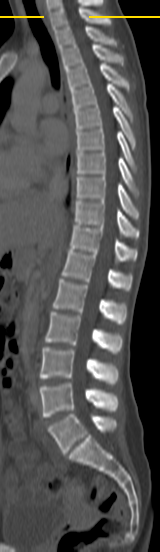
Sagittal CT along the spine; the yellow line, broken over the vertebra, marks the level of the next picture.
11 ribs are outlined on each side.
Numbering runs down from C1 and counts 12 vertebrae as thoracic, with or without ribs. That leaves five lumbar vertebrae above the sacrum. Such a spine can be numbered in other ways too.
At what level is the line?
The line crosses the T1 vertebral body.
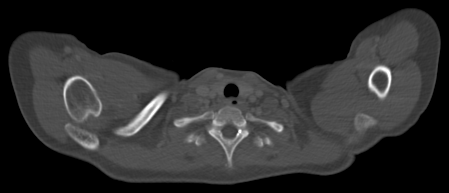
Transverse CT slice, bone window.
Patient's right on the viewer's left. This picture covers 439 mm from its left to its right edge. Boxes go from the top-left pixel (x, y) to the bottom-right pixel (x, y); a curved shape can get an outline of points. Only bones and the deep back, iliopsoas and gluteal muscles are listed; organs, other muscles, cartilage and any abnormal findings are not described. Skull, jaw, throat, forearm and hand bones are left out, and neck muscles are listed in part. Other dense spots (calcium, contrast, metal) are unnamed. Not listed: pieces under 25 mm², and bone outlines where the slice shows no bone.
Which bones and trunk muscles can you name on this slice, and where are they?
| Structure | Location |
|---|---|
| T1 | (207, 107) to (249, 165) |
| part of T2 | (254, 136) to (263, 146) and (196, 135) to (204, 145) |
| left rib 1 | (248, 114) to (283, 131) |
| left rib 2 | (264, 137) to (270, 143) |
| right rib 1 | (174, 112) to (211, 126) |
| right rib 2 | (187, 134) to (195, 141) |
| right clavicle | outline (162, 93) (165, 97) (159, 107) (135, 133) (122, 137) (113, 132) |
| left humerus | (368, 63) to (391, 99) |
| right humerus | (63, 74) to (101, 123) |
| left scapula | (356, 114) to (374, 128) |
| right scapula | (66, 121) to (97, 149) |
| left paraspinal muscles | (234, 142) to (261, 165) |
| right paraspinal muscles | (196, 141) to (223, 163) |